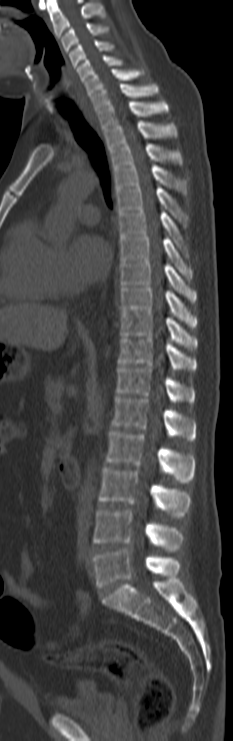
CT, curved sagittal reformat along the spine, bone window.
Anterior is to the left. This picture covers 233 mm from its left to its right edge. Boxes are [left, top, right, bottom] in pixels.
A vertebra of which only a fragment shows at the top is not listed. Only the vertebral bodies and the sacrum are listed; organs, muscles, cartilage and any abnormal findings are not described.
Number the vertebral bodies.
C2: [47, 0, 69, 38] (cut by the top edge). The C3 vertebra is at [61, 33, 75, 47]. C4: [69, 48, 83, 63]. The C5 vertebra is at [78, 64, 92, 77]. C6 at [86, 78, 101, 91]. C7: [92, 93, 107, 107]. T1: [99, 109, 116, 125]. The T2 vertebra is at [105, 128, 124, 146]. T3: [111, 148, 131, 166]. T4 at [114, 168, 137, 187]. T5 at [117, 189, 141, 209]. The T6 vertebra is at [119, 213, 144, 235]. The T7 vertebra is at [122, 237, 147, 260]. The T8 vertebra is at [120, 264, 149, 284]. The T9 vertebra is at [122, 288, 150, 308]. The T10 vertebra is at [122, 312, 151, 335]. T11 at [120, 339, 152, 362]. The T12 vertebra is at [117, 369, 150, 392]. The L1 vertebra is at [114, 399, 147, 426]. The L2 vertebra is at [108, 432, 141, 461]. The L3 vertebra is at [100, 469, 137, 501]. The L4 vertebra is at [95, 510, 131, 542]. The L5 vertebra is at [95, 549, 130, 584]. Sacrum and coccyx at [102, 579, 211, 731].